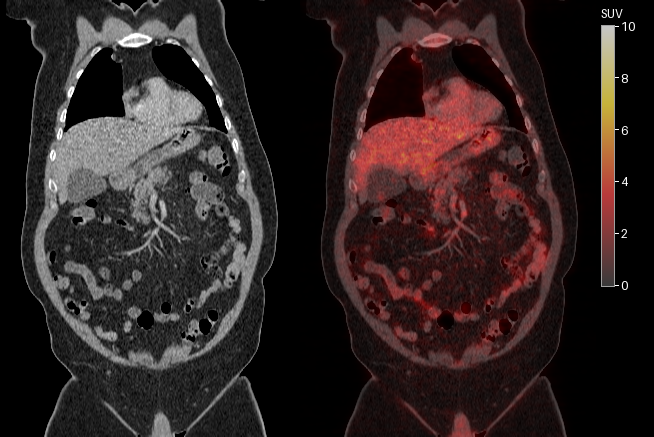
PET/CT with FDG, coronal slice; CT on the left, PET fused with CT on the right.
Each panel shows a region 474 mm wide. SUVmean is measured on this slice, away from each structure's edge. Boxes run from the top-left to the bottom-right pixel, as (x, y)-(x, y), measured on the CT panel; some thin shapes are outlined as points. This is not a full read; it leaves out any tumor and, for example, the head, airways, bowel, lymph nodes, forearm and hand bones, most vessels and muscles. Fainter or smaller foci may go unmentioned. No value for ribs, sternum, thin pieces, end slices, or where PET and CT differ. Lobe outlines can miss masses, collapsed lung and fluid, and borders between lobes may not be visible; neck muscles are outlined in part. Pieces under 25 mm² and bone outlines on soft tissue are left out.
The plane lies in the front part of the trunk.
The gallbladder is at (67, 169)-(105, 202), SUVmean 1.0. Liver, (53, 118)-(180, 203), SUVmean 3.1. Right middle lobe, (65, 83)-(124, 128), SUVmean 0.5. Left upper lobe, outline (164, 45) (179, 47) (201, 73) (203, 80) (207, 83) (214, 96) (225, 130) (212, 127) (209, 123) (206, 107) (200, 98) (181, 83) (167, 78) (159, 70) (152, 53) (154, 49), SUVmean 0.3. Right upper lobe, (79, 49)-(121, 87), SUVmean 0.6. Pancreas, (131, 167)-(167, 222), SUVmean 1.8. Stomach outline (182, 128) (191, 128) (198, 133) (199, 142) (184, 153) (159, 162) (152, 170) (143, 173) (132, 181) (121, 181) (119, 179) (117, 174) (121, 174) (126, 169) (133, 167) (147, 152) (152, 152) (169, 143): SUVmean 2.6; in or next to it: peak SUV 4.9 in this picture. Myocardium, (166, 90)-(202, 121), SUVmean 2.1. Right atrium: (122, 92)-(132, 113). Left ventricle (176, 96)-(197, 117): SUVmean 1.9. The right ventricle is at (132, 79)-(180, 125), SUVmean 2.4. Sternum: (120, 34)-(150, 46). Right ribs: (92, 49)-(100, 55) and (77, 71)-(81, 78) and (68, 88)-(73, 97) and (61, 111)-(66, 121) and (57, 129)-(61, 140) and (51, 150)-(55, 160) and (49, 180)-(56, 188). The left ribs are at (170, 39)-(177, 44) and (192, 60)-(197, 67) and (204, 77)-(210, 85) and (216, 96)-(221, 106) and (225, 118)-(229, 130) and (232, 141)-(236, 153).